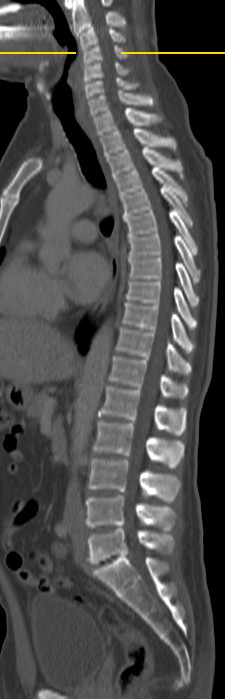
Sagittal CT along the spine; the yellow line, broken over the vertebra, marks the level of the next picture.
Level: C4.
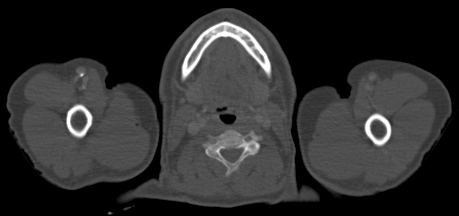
Axial CT, bone window.
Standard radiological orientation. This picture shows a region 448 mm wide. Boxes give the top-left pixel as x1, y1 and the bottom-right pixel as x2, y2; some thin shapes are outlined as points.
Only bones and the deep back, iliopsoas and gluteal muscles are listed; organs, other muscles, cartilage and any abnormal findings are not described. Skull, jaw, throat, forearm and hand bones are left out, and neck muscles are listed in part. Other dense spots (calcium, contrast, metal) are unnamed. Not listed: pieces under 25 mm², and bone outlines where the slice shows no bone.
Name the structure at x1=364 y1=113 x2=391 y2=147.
Left humerus.
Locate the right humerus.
At x1=66 y1=104 x2=92 y2=138.
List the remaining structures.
C4: x1=203 y1=131 x2=261 y2=175